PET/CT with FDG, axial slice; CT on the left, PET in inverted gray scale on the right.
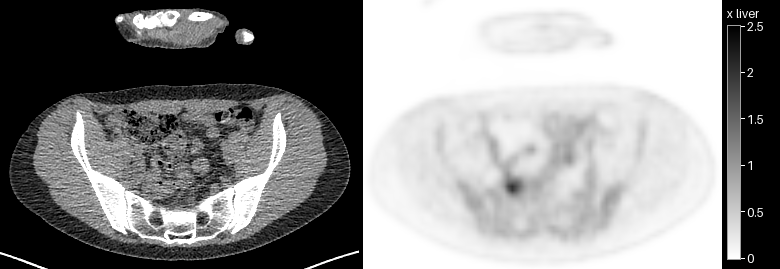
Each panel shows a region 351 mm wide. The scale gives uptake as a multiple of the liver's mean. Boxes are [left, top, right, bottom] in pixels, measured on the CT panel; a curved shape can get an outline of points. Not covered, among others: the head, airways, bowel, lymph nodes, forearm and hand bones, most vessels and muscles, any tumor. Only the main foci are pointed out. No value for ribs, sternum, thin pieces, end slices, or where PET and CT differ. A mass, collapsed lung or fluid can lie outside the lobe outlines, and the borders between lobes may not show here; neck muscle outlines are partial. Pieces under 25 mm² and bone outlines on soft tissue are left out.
Pelvis.
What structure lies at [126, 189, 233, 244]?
Sacrum, mean uptake 0.6 times the liver's.
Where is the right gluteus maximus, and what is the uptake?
Outline 49,189 68,195 78,206 93,212 133,241 121,241 106,235 55,201; mean uptake 0.2 times the liver's.
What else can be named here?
Left gluteus maximus: outline 308,182 313,182 313,187 299,204 264,227 240,236 272,203 279,202; mean uptake 0.2 times the liver's
Right iliac vein: [134, 152, 142, 167]
Left iliopsoas: [221, 100, 279, 174]; mean uptake 0.3 times the liver's
Left gluteus minimus: [277, 111, 299, 168]; mean uptake 0.2 times the liver's
Right iliopsoas: [81, 106, 133, 176]; mean uptake 0.3 times the liver's
Right gluteus medius: outline 51,115 57,115 59,119 56,141 60,154 77,178 93,192 102,209 100,213 78,205 38,173 35,148 41,126; mean uptake 0.2 times the liver's
Left ilium: outline 278,112 285,134 284,151 260,192 250,221 232,233 229,228 234,215 235,194 232,189 241,180 256,175 268,162; mean uptake 0.7 times the liver's
Left gluteus medius: outline 300,109 307,111 316,122 322,164 314,173 281,193 270,205 261,207 266,189 297,148 300,121 297,111; mean uptake 0.2 times the liver's
Right gluteus minimus: [57, 111, 82, 174]; mean uptake 0.2 times the liver's
Right ilium: outline 77,112 82,117 83,144 88,158 98,171 116,180 123,188 128,226 125,233 112,227 91,180 75,156 72,132 77,124; mean uptake 0.6 times the liver's
Right iliac artery: [132, 143, 139, 151]